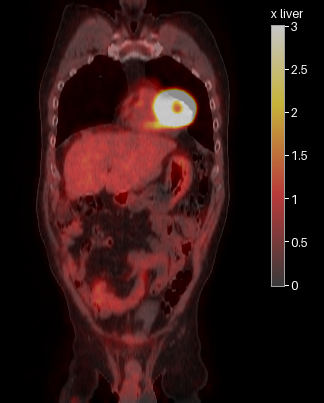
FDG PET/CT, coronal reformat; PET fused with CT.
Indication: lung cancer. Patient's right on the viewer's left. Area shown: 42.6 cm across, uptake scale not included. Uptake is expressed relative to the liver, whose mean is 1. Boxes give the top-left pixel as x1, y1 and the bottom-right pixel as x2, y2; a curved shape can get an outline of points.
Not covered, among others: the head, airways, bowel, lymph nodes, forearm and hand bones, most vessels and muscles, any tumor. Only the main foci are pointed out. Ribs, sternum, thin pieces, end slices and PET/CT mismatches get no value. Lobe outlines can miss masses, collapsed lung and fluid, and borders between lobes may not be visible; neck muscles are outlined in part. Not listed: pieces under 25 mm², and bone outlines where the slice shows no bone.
The plane lies in the front part of the trunk.
| Structure | Location | Uptake |
|---|---|---|
| liver | x1=63 y1=131 x2=175 y2=199 | mean uptake on this slice 0.9 times the whole liver's mean |
| right middle lobe | x1=56 y1=91 x2=118 y2=143 | mean uptake 0.2 times the liver's |
| left upper lobe | outline 163,56 168,56 174,62 179,62 183,69 187,69 188,72 191,72 195,78 198,78 204,84 206,99 209,103 209,115 212,119 212,149 206,146 205,143 200,143 197,137 193,136 188,130 195,124 196,103 192,97 184,93 183,90 165,90 164,86 160,86 147,74 147,62 152,62 153,59 155,62 156,59 162,59 | mean uptake 0.2 times the liver's |
| right upper lobe | x1=63 y1=56 x2=125 y2=96 | mean uptake 0.2 times the liver's |
| stomach | x1=115 y1=156 x2=192 y2=211 | mean uptake 0.6 times the liver's |
| myocardium | x1=157 y1=100 x2=192 y2=130 | peak above 3 times the liver's mean, the top of the scale |
| left ventricle | x1=164 y1=103 x2=187 y2=124 | above 3 times the liver's mean, the top of the scale |
| right ventricle | x1=126 y1=91 x2=174 y2=133 | mean uptake 1.1 times the liver's |
| sternum | x1=117 y1=41 x2=153 y2=61 | - |
| right ribs | x1=88 y1=56 x2=92 y2=65 and x1=70 y1=69 x2=75 y2=77 and x1=58 y1=81 x2=63 y2=90 and x1=53 y1=100 x2=57 y2=108 and x1=53 y1=116 x2=57 y2=124 and x1=51 y1=137 x2=54 y2=146 and x1=51 y1=166 x2=56 y2=174 | - |
| left ribs | x1=174 y1=56 x2=179 y2=61 and x1=192 y1=72 x2=198 y2=77 and x1=205 y1=81 x2=210 y2=90 and x1=210 y1=100 x2=214 y2=108 and x1=213 y1=119 x2=217 y2=130 and x1=215 y1=141 x2=220 y2=152 | - |